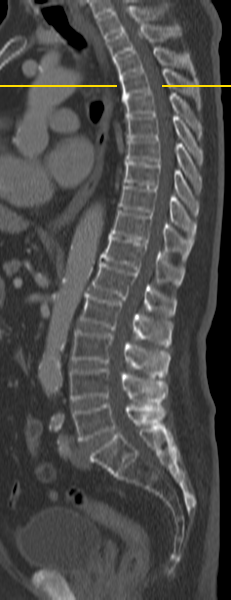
Sagittal CT along the spine; the yellow line, broken over the vertebra, marks the level of the next picture.
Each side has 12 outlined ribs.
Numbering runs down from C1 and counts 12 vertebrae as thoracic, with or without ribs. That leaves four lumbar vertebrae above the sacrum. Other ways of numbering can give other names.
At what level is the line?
Level: T4.
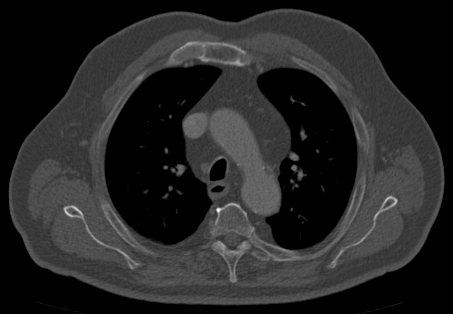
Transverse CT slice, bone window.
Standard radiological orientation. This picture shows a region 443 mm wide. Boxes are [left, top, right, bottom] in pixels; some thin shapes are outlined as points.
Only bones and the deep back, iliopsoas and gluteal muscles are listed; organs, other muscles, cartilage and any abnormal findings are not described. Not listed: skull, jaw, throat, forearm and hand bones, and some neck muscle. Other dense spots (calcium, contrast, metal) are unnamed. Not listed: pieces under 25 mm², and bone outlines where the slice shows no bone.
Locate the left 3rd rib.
At [290, 55, 337, 91].
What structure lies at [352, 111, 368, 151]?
Left 4th rib.
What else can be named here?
Right 4th rib: outline 105,203 129,231 130,236 154,255 131,245 119,235 105,215 102,208
Sternum: [201, 41, 245, 65]
Part of T5: [252, 251, 268, 259] and [239, 242, 248, 247] and [213, 242, 225, 247]
Right deep back muscles: [188, 254, 226, 278]
Right 3rd rib: outline 142,74 143,76 130,92 114,121 110,124 108,122 101,131 102,125 107,121 116,103
Left deep back muscles: [239, 257, 271, 278]
Left scapula: outline 390,195 397,199 396,203 377,216 374,227 362,241 346,248 338,257 335,265 330,266 341,249 355,243 365,235 373,224 374,215
T4 vertebra: [214, 204, 251, 235] and outline 214,245 237,251 248,247 247,252 243,253 236,262 236,281 233,283 229,279 228,264 218,252 213,250 211,247
Left 5th rib: outline 362,179 363,195 354,218 343,235 320,255 281,261 252,241 254,233 261,241 294,251 299,256 318,253 338,236 355,189
Right scapula: outline 68,205 73,205 81,211 88,229 98,240 119,249 137,264 130,267 120,252 97,242 89,234 80,218 70,217 64,212 63,208